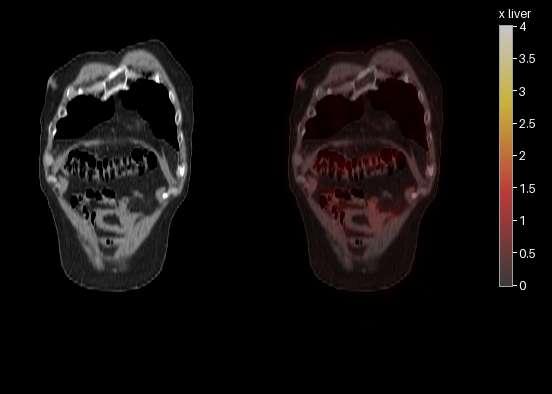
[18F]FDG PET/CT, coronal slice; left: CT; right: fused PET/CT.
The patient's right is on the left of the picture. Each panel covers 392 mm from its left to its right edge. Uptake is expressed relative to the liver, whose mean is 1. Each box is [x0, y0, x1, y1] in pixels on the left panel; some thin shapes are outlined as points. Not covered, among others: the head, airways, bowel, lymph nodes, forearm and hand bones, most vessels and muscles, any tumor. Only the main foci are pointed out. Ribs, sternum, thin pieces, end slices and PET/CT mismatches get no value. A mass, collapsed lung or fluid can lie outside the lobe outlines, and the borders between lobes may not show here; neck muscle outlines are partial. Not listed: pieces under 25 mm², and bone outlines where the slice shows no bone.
The plane lies in the front part of the trunk.
Right middle lobe, [56, 97, 113, 137], mean uptake 0.2 times the liver's. Left upper lobe [122, 81, 177, 146]: mean uptake 0.1 times the liver's. Sternum at [103, 66, 127, 96]. Right ribs at [59, 109, 66, 115] and [49, 125, 55, 133]. Left ribs at [169, 91, 173, 99] and [175, 113, 179, 124] and [178, 134, 182, 143].